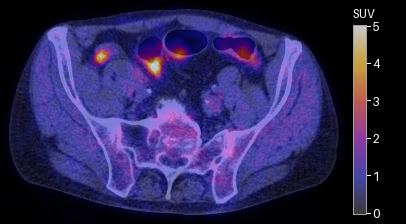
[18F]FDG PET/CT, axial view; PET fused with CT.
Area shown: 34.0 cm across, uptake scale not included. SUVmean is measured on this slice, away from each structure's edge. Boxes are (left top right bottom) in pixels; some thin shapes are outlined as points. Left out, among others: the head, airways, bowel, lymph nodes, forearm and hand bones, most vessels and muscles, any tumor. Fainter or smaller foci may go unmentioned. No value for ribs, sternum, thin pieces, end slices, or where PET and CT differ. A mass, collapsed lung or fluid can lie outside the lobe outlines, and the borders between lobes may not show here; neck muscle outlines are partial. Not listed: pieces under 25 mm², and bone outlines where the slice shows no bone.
Pelvic level.
[{"structure": "left iliac artery", "location": "(212 84 215 91)"}, {"structure": "right iliac artery", "location": "(135 67 143 78)"}, {"structure": "left iliac vein", "location": "(205 96 221 112)"}, {"structure": "right iliac vein", "location": "(135 79 144 95)"}, {"structure": "left paraspinal muscles", "location": "(175 178 206 202)", "uptake": "mean SUV 0.7"}, {"structure": "right paraspinal muscles", "location": "(136 172 161 198)", "uptake": "mean SUV 0.7"}, {"structure": "left gluteus maximus", "location": "(241 166 288 194)", "uptake": "mean SUV 0.7"}, {"structure": "right gluteus maximus", "location": "outline 50,150 94,173 103,188 91,188 56,169 47,157", "uptake": "mean SUV 0.8"}, {"structure": "left gluteus medius", "location": "outline 307,70 315,73 318,82 317,120 311,137 300,148 292,149 251,174 242,175 241,166 248,153 265,133 295,108", "uptake": "mean SUV 1.2"}, {"structure": "right gluteus medius", "location": "outline 39,59 43,61 50,89 61,111 100,150 97,165 82,162 39,128 31,97 31,70", "uptake": "mean SUV 1.1"}, {"structure": "left gluteus minimus", "location": "outline 299,58 303,68 291,108 270,125 287,100 292,85 293,69"}, {"structure": "right gluteus minimus", "location": "outline 48,47 54,52 61,86 80,115 80,120 73,117 56,97 47,69", "uptake": "mean SUV 0.9"}, {"structure": "left iliopsoas muscle", "location": "(216 49 283 126)", "uptake": "mean SUV 0.9"}, {"structure": "right iliopsoas muscle", "location": "(71 49 134 114)", "uptake": "mean SUV 0.9"}, {"structure": "left iliac bone", "location": "outline 285,39 301,44 301,51 292,66 288,95 241,158 235,172 237,192 218,203 212,192 213,167 227,148 228,133 247,129 269,109 284,61", "uptake": "mean SUV 1.4"}, {"structure": "right iliac bone", "location": "outline 53,27 66,27 70,68 78,94 96,115 115,119 115,132 126,152 124,154 131,159 134,178 124,197 107,188 108,164 104,150 87,119 65,91 59,74 58,55 48,38", "uptake": "mean SUV 1.2"}, {"structure": "sacrum", "location": "(116 99 227 191)", "uptake": "mean SUV 1.4"}]
Further areas of uptake in the abdomen or pelvis: (149 60 159 72) and (98 54 104 59); brightest of these: peak above the display maximum of SUV 5.